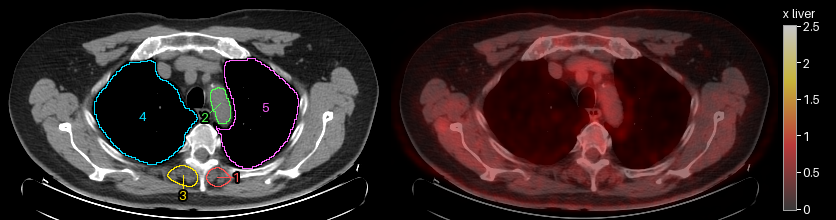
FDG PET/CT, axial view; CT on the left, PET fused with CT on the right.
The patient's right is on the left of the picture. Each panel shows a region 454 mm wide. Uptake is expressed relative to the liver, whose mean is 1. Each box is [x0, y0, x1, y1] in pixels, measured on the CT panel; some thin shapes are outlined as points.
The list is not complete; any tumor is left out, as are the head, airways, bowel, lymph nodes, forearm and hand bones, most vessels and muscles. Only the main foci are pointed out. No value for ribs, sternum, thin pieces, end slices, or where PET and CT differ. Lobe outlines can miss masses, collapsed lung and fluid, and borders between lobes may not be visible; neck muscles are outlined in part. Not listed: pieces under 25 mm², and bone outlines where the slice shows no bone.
Chest.
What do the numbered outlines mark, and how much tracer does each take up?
1: left deep back muscles, mean uptake 0.5 times the liver's
2: aorta
3: right deep back muscles, mean uptake 0.4 times the liver's
4: right upper lobe, mean uptake 0.3 times the liver's
5: left upper lobe, mean uptake 0.2 times the liver's
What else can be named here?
Left scapula: outline 325,112 331,112 332,117 326,122 316,148 300,164 298,174 290,176 279,173 266,182 274,172 293,168 313,150 321,134 322,116
Right scapula: outline 63,123 70,125 74,144 92,163 116,170 127,168 136,177 126,171 112,171 106,173 100,180 91,178 93,166 73,146 70,134 60,129 59,126
Sternum: [159, 32, 218, 51]
Vertebrae (parts of two levels): [191, 122, 216, 136] and outline 212,136 212,154 202,146 193,152 193,156 201,163 209,160 217,162 205,172 202,182 204,189 201,190 199,173 186,160 194,140
Right ribs: [131, 47, 142, 60] and [142, 52, 149, 56] and [92, 76, 107, 93] and [87, 112, 94, 128] and [185, 139, 189, 147] and [100, 140, 125, 161]
Left ribs: [238, 48, 249, 58] and [299, 97, 306, 113] and [291, 125, 302, 145] and outline 278,160 281,160 276,168 265,174 240,177 229,170 229,168 240,171 259,169